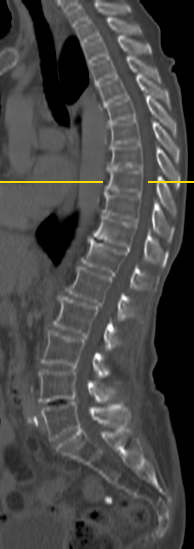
The yellow line on this side view shows where the following axial slice lies.
The line crosses the T9 vertebral body.
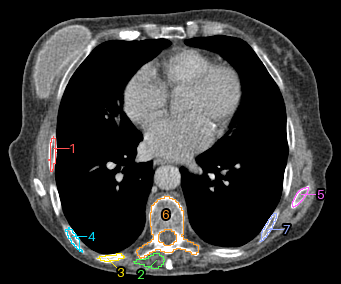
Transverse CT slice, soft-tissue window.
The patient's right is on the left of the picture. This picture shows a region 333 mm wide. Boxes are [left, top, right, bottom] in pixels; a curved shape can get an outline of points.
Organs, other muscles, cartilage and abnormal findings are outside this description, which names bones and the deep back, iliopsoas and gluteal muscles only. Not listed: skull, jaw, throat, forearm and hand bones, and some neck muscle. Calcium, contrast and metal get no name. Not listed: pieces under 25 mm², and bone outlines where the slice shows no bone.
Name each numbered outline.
1: right 6th rib
2: right deep back muscles
3: right 9th rib
4: right 8th rib
5: left scapula
6: T9 vertebra
7: left 8th rib
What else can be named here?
Part of T8: [167, 259, 170, 268]
Left 5th rib: [254, 47, 283, 87]
Left 6th rib: [287, 119, 293, 149]
Left 7th rib: [284, 165, 290, 195]
Left 9th rib: [211, 250, 239, 255]
Right 5th rib: outline 90,44 92,47 88,54 73,70 62,90 62,94 57,98 63,76
Right 7th rib: [51, 187, 59, 215]
Sternum: [162, 27, 185, 37]
Right scapula: [35, 180, 44, 194]
Left deep back muscles: [174, 252, 207, 266]